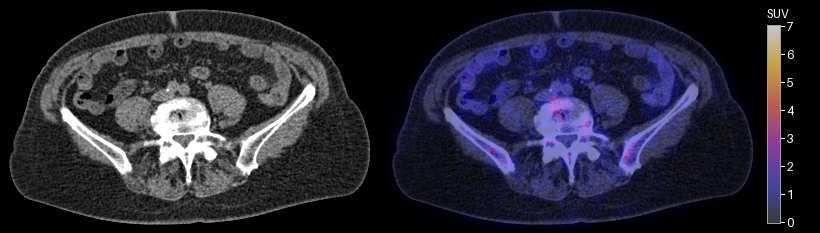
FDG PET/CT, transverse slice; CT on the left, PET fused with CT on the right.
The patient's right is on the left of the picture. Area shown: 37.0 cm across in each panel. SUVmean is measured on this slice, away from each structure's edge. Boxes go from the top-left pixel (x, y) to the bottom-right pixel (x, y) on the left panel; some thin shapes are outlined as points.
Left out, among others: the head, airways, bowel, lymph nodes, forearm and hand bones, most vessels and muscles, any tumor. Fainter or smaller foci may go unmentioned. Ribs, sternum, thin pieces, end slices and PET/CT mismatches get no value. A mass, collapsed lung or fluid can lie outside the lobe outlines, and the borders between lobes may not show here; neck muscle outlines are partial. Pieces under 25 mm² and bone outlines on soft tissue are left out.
Lower abdomen, at the iliac crests.
Left common iliac artery: (178, 83) to (190, 95). The right common iliac artery is at (166, 80) to (177, 92). Left deep back muscles (194, 162) to (234, 195): SUVmean about 0.7. The right deep back muscles are at (132, 159) to (184, 198), SUVmean about 0.6. The left gluteus medius is at (260, 108) to (308, 161), SUVmean about 0.6. Right gluteus medius, outline (68, 130) (79, 134) (104, 154) (108, 159) (107, 166) (81, 153) (69, 141) (66, 135), SUVmean about 0.6. Left psoas, (208, 85) to (244, 119), SUVmean about 0.8. Right psoas (117, 97) to (150, 130): SUVmean about 0.8. The left ilium is at outline (308, 83) (313, 83) (314, 95) (262, 143) (254, 159) (257, 166) (248, 175) (243, 175) (237, 167) (241, 142) (279, 119), SUVmean about 1.6. The right ilium is at outline (61, 107) (67, 108) (89, 131) (124, 151) (130, 172) (120, 173) (107, 155) (72, 129) (61, 118), SUVmean about 1.6. Vertebrae (parts of two levels) (157, 100) to (185, 116) and outline (203, 111) (210, 120) (208, 130) (224, 139) (220, 140) (219, 146) (205, 145) (210, 159) (206, 158) (204, 150) (194, 154) (188, 168) (188, 181) (186, 167) (176, 153) (173, 156) (168, 153) (163, 161) (163, 153) (157, 144) (145, 146) (143, 143) (160, 138) (155, 128) (159, 130) (166, 123) (193, 119): SUVmean about 1.6.